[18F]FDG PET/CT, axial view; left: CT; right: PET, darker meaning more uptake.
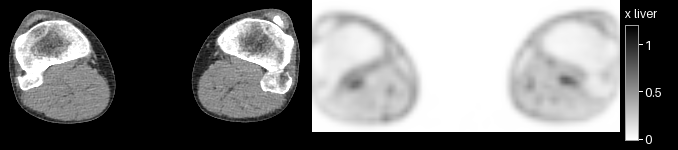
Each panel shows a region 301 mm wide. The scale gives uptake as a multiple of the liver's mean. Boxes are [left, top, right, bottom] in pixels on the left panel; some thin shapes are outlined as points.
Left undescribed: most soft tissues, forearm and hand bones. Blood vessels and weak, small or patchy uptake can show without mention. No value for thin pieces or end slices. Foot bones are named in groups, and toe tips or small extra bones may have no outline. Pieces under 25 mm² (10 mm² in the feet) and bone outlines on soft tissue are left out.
At or near the knees.
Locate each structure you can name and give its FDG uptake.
Left fibula, [261, 71, 291, 93], about 0.2 x liver. Right fibula [18, 73, 43, 89]: about 0.4 x liver. Left tibia, [218, 17, 292, 71], about 0.1 x liver. Right tibia, [15, 20, 89, 73], about 0.1 x liver.